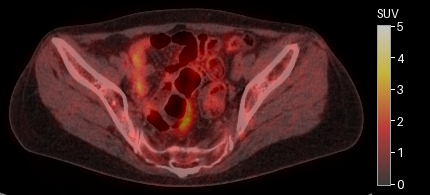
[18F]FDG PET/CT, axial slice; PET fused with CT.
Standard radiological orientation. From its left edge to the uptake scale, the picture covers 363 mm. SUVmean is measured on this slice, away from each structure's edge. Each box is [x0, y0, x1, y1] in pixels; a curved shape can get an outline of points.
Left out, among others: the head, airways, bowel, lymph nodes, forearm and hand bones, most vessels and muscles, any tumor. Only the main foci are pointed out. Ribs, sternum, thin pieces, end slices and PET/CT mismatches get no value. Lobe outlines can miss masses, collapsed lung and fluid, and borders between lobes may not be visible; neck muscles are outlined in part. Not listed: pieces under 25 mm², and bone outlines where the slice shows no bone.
Pelvic level.
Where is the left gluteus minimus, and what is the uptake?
Outline 305,50 313,51 315,55 304,72 286,89 267,98 267,94 293,70; SUVmean 0.9.
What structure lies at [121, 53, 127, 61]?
Right external iliac artery.
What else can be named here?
Right ilium: outline 53,38 62,39 92,69 121,90 127,102 128,117 134,131 138,132 136,146 123,137 102,99 71,75 51,40; SUVmean 1.2
Left ilium: outline 291,44 297,44 297,55 290,74 265,96 237,137 241,98 246,87 284,47; SUVmean 1.2
Left external iliac artery: [234, 53, 241, 64]
Right iliopsoas: [77, 48, 124, 81]; SUVmean 0.7
Right gluteus medius: outline 40,63 44,63 52,75 70,90 101,108 110,121 102,124 76,112 47,106 40,96 37,82; SUVmean 0.7
Right external iliac vein: [125, 62, 133, 76]
Left gluteus medius: outline 316,54 321,54 324,59 324,89 320,98 269,118 257,118 271,100 305,75; SUVmean 0.8
Left gluteus maximus: outline 308,107 317,107 320,113 317,122 309,129 274,139 238,163 225,166 225,159 265,123; SUVmean 0.6
Right gluteus maximus: outline 54,113 72,114 126,143 147,165 146,169 137,169 120,156 74,135 57,121; SUVmean 0.5
Left external iliac vein: [231, 65, 240, 79]
Sacrum: [137, 133, 228, 177]; SUVmean 1.1
Right gluteus minimus: outline 50,50 55,51 66,70 92,90 98,99 79,92 56,75 48,61; SUVmean 0.8
Left iliopsoas: outline 287,34 293,34 295,39 282,47 255,75 244,75 242,57 260,53; SUVmean 0.8